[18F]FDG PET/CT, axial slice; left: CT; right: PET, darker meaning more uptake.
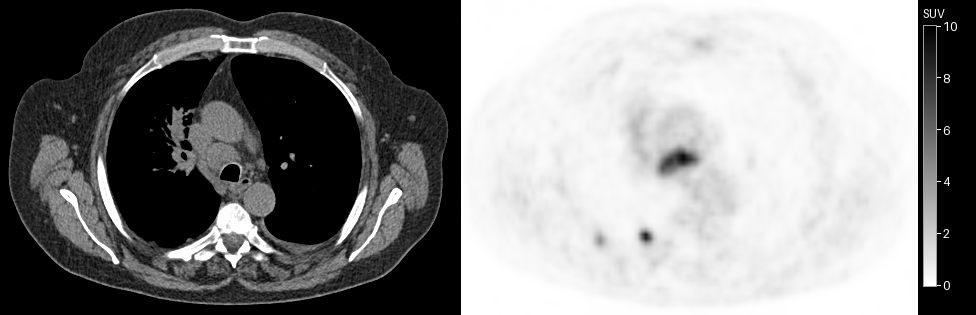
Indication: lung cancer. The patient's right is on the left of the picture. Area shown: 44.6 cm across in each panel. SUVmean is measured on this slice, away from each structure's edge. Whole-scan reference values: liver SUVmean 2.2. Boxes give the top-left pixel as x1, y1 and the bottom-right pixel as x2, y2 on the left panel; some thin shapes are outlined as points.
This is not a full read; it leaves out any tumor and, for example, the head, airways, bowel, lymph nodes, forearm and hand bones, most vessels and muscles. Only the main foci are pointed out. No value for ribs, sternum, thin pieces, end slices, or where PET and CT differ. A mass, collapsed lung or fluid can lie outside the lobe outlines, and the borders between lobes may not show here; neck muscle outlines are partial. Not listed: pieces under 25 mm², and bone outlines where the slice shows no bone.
Thoracic level.
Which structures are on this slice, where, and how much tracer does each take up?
On this slice:
- Left lower lobe: x1=266 y1=204 x2=342 y2=243; SUVmean 0.4, well below the liver
- Right lower lobe: x1=157 y1=238 x2=177 y2=244 and x1=193 y1=218 x2=213 y2=235
- Left upper lobe: x1=232 y1=55 x2=360 y2=218; SUVmean 0.3, well below the liver
- Right upper lobe: x1=107 y1=58 x2=222 y2=240 and x1=184 y1=141 x2=190 y2=147; SUVmean 0.5, well below the liver
- Aorta: x1=203 y1=102 x2=243 y2=141 and x1=243 y1=182 x2=276 y2=215; SUVmean 1.6, below the liver
- Left deep back muscles: x1=238 y1=258 x2=285 y2=280; SUVmean 0.6
- Right deep back muscles: x1=178 y1=256 x2=228 y2=280; SUVmean 0.8
- Left scapula: outline 395,188 400,190 400,196 384,210 373,236 350,259 352,253 366,241 373,231 382,207
- Right scapula: outline 63,189 75,196 84,223 91,233 110,249 117,262 114,262 111,255 87,232 73,205 61,194 60,191
- Sternum: x1=220 y1=36 x2=258 y2=52
- Vertebrae (parts of two levels): x1=217 y1=204 x2=251 y2=235 and x1=217 y1=239 x2=225 y2=251 and x1=238 y1=242 x2=250 y2=251 and x1=195 y1=250 x2=213 y2=260 and x1=224 y1=255 x2=240 y2=266
- Right ribs: outline 155,55 156,60 154,61 160,67 155,67 138,78 124,94 123,88 127,82 138,70 148,64 and outline 100,159 109,197 120,226 128,237 118,229 104,203 98,180 and outline 213,229 216,232 215,240 193,253 190,258 172,257 172,252 195,243
- Left ribs: outline 324,64 351,93 362,117 355,114 340,88 330,78 321,74 and outline 364,188 365,197 359,215 348,234 337,243 344,224 348,221 352,208 and x1=249 y1=229 x2=276 y2=252
Focal uptake in the chest, right of the midline, at x1=195 y1=145 x2=239 y2=176: peak SUV 9.6 in this picture. There is a focus of increased uptake in the right lung field, in or next to the right upper lobe (peak SUV 8.7 in this picture), at x1=178 y1=229 x2=192 y2=244. There is a focus of increased uptake in the chest, right of the midline, next to the right upper lobe (peak SUV 4.1 in this picture), at x1=135 y1=235 x2=142 y2=244.